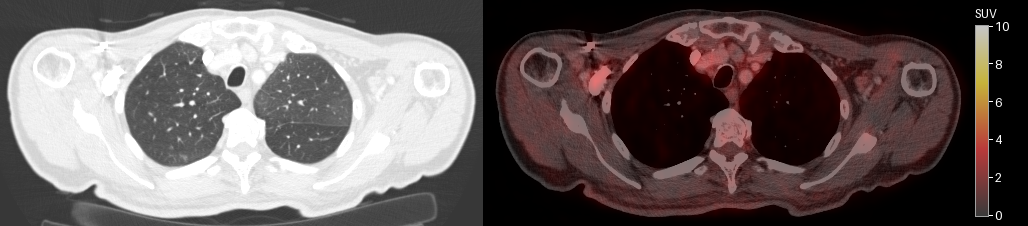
PET/CT with FDG, axial slice (lung window); CT on the left, PET fused with CT on the right.
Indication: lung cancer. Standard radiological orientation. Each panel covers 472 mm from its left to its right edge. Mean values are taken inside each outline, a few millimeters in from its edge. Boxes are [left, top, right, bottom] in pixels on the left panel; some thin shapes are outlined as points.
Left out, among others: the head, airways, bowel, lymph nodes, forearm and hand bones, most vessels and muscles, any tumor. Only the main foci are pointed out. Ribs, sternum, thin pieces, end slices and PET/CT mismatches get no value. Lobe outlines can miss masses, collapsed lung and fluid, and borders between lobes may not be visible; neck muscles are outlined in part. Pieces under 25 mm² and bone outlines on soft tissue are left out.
The slice passes through the chest.
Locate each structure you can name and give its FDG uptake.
| Structure | Location | Uptake |
|---|---|---|
| left lower lobe | [265, 122, 348, 163] | SUVmean 0.4 |
| right lower lobe | [187, 153, 208, 163] | - |
| left upper lobe | [253, 52, 352, 126] | SUVmean 0.6 |
| right upper lobe | [124, 42, 240, 166] | SUVmean 0.5 |
| left deep back muscles | [250, 166, 280, 186] | SUVmean 0.8 |
| right deep back muscles | [209, 166, 238, 188] | SUVmean 0.9 |
| left clavicle | [262, 31, 279, 52] | - |
| left humerus | [414, 62, 449, 96] | SUVmean 0.5 |
| right humerus | [33, 47, 75, 87] | SUVmean 0.6 |
| left scapula | outline 378,132 389,137 383,149 366,155 342,178 318,188 314,187 317,182 329,181 345,172 | SUVmean 1.1 |
| right scapula | outline 75,97 94,116 116,159 148,181 151,187 124,171 101,139 81,126 73,112 | SUVmean 0.8 |
| sternum | [214, 18, 269, 40] | - |
| vertebrae (parts of three levels) | [229, 109, 254, 118] and [227, 118, 257, 146] and [225, 152, 237, 157] and outline 224,155 237,158 239,163 246,161 249,156 260,155 246,175 248,181 246,191 242,191 241,178 235,167 225,160 and [209, 166, 218, 172] | SUVmean 1.5 |
| right ribs | [179, 26, 203, 45] and [136, 55, 149, 72] and [116, 93, 123, 112] and [125, 135, 141, 158] and [169, 157, 215, 175] | - |
| left ribs | [289, 33, 315, 52] and [335, 64, 349, 80] and [353, 101, 360, 118] and [260, 124, 263, 136] and [338, 133, 352, 157] and [280, 161, 311, 171] | - |